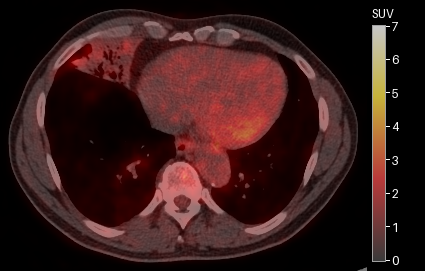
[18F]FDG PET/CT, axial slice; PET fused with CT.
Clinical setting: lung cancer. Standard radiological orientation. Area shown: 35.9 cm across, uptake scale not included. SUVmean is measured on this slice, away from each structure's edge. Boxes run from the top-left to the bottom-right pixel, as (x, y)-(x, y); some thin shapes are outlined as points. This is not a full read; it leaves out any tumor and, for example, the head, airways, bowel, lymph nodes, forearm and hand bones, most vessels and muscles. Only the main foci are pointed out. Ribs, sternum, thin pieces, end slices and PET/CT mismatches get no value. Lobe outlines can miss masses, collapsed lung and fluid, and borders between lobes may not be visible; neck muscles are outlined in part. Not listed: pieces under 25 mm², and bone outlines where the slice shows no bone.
The slice passes through the chest.
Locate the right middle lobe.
At (55, 64)-(73, 76) and (66, 45)-(89, 62).
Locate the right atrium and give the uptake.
At (138, 71)-(194, 130); SUVmean 1.1.
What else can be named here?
Right lower lobe: (44, 71)-(174, 226); SUVmean 0.5
Right ventricle: (160, 47)-(254, 106); SUVmean 1.4
Left upper lobe: (272, 56)-(317, 130); SUVmean 0.4
Sternum: (170, 32)-(191, 40)
Inferior vena cava: (151, 119)-(180, 133)
Left ribs: (295, 56)-(314, 78) and (318, 99)-(327, 130) and (303, 153)-(316, 186) and (201, 189)-(221, 213) and (244, 214)-(284, 233)
Left lower lobe: (212, 125)-(316, 223); SUVmean 0.6
Vertebrae (parts of two levels): (160, 162)-(200, 209) and (166, 208)-(199, 227); SUVmean 2.0
Right deep back muscles: (128, 217)-(176, 247); SUVmean 0.7
Aorta: (197, 147)-(231, 187); SUVmean 1.6
Left ventricle: (204, 65)-(279, 133); SUVmean 1.9
Myocardium: outline (252, 57) (268, 57) (284, 70) (287, 76) (284, 106) (274, 123) (256, 138) (243, 143) (223, 143) (214, 133) (236, 134) (256, 127) (271, 112) (280, 92) (277, 71) (268, 64) (255, 64) (243, 70) (225, 88) (207, 108) (203, 119) (198, 115) (198, 100) (215, 80); SUVmean 1.9
Right ribs: (54, 41)-(80, 69) and (37, 94)-(45, 127) and (47, 156)-(60, 190) and (141, 190)-(162, 216) and (86, 222)-(123, 236)
Left deep back muscles: (188, 217)-(237, 246); SUVmean 0.6